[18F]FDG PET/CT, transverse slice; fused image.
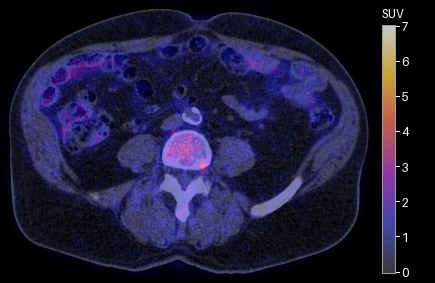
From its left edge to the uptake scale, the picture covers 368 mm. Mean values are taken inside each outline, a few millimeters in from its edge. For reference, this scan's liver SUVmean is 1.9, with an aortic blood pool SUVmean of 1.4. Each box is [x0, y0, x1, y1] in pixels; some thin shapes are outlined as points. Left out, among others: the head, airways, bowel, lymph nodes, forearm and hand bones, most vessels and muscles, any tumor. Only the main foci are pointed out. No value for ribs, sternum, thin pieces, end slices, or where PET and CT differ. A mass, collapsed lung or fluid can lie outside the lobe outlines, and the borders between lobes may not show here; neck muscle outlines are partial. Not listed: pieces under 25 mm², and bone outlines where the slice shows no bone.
Lower abdomen, at the iliac crests.
Outlined structures:
- Aorta: [188, 108, 199, 121]
- Inferior vena cava: [162, 114, 181, 129]
- Left deep back muscles: [190, 196, 241, 244]; SUVmean 0.9
- Right deep back muscles: [123, 188, 175, 243]; SUVmean 0.9
- Left psoas: [219, 137, 252, 175]; SUVmean 1.0
- Right psoas: [122, 134, 158, 170]; SUVmean 0.8
- Left ilium: outline 299,174 301,184 289,200 262,217 251,215 251,208 273,199; SUVmean 0.8
- Right ilium: [88, 193, 99, 200]
- Vertebra: [162, 131, 210, 169] and outline 166,176 178,184 180,191 187,190 196,181 204,184 207,192 194,193 187,202 189,215 185,220 176,215 176,197 169,190 160,189; SUVmean 2.2